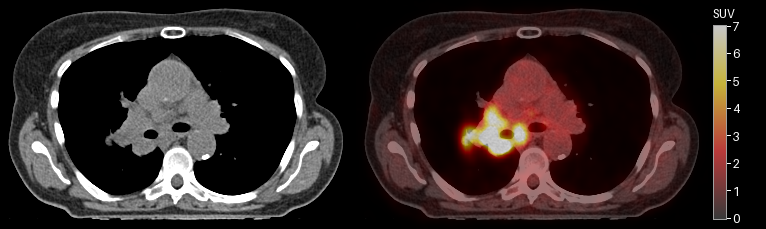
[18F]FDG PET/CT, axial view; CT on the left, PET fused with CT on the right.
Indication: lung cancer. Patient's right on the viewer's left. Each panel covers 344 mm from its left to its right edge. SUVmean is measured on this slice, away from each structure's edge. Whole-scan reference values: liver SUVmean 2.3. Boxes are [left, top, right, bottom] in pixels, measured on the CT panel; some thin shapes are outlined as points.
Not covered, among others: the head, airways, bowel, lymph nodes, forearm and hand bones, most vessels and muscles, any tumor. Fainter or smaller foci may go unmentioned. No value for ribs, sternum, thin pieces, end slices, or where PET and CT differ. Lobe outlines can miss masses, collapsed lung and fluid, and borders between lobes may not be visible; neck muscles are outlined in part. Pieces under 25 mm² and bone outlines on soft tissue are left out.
Chest.
Left lower lobe [195, 126, 293, 194]: SUVmean 0.3, well below the liver. Right lower lobe [61, 121, 162, 193]: SUVmean 0.4, well below the liver. Right middle lobe: [58, 95, 94, 125]. Left upper lobe [166, 35, 294, 133]: SUVmean 0.3, well below the liver. Right upper lobe [58, 38, 170, 131]: SUVmean 0.3, well below the liver. The aorta is at [149, 60, 190, 100] and [188, 131, 216, 159], SUVmean 1.6, below the liver. Pulmonary artery [184, 87, 222, 131] and [152, 111, 170, 120]: SUVmean 1.7, below the liver. Left deep back muscles at [180, 195, 207, 208]. Right deep back muscles: [141, 195, 171, 208]. Left scapula at [277, 141, 318, 190]. Right scapula: [32, 141, 68, 182]. The sternum is at [161, 27, 184, 38]. Vertebrae (parts of two levels) at outline 166,154 172,163 180,166 191,164 187,172 188,182 207,199 198,199 188,191 179,194 166,191 153,199 146,197 149,189 164,180 and [172, 195, 180, 202]. Right ribs: [89, 37, 122, 51] and [58, 61, 70, 76] and [52, 92, 57, 108] and [55, 124, 63, 143] and outline 77,172 101,191 111,197 120,199 103,200 94,196 78,179 and [143, 172, 162, 193]. The left ribs are at [232, 34, 262, 48] and [280, 57, 294, 76] and [294, 95, 300, 117] and [280, 143, 293, 173] and outline 192,173 201,186 217,194 253,194 254,196 239,202 213,200 194,186 190,180.
Increased uptake in the right lung field, in or next to the right lower lobe covers [105, 104, 173, 156] (peak above SUV 7, the top of the scale).